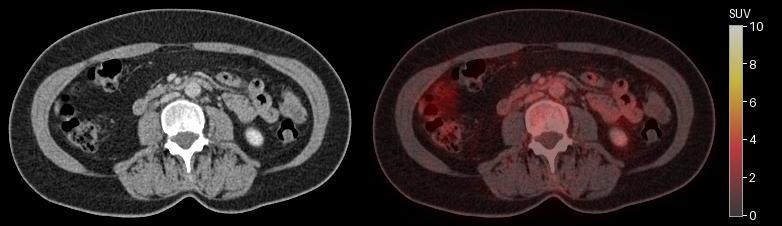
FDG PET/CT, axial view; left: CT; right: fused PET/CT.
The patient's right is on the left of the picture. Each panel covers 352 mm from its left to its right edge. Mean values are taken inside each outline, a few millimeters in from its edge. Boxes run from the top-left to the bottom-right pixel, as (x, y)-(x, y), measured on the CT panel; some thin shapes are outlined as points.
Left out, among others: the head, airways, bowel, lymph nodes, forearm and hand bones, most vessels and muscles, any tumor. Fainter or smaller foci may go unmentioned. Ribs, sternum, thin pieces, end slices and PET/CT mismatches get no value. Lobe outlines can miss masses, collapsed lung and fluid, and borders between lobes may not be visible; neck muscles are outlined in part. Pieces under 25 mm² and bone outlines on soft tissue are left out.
The slice passes through the abdomen.
Anatomy and uptake:
Left kidney: (246, 129)-(262, 145)
Pancreas: (149, 87)-(162, 95)
Aorta: (184, 84)-(200, 97)
Inferior vena cava: (161, 92)-(177, 101)
Left deep back muscles: (195, 150)-(251, 194); SUVmean 0.7
Right deep back muscles: (123, 156)-(185, 195); SUVmean 0.8
Left psoas: (206, 107)-(232, 138); SUVmean 0.7
Right psoas: (138, 112)-(158, 145); SUVmean 0.7
Vertebra: (161, 101)-(203, 134) and outline (201, 136) (206, 139) (206, 143) (202, 148) (195, 149) (191, 153) (189, 171) (187, 171) (183, 156) (177, 152) (170, 152) (166, 144) (172, 142) (181, 149) (188, 150); SUVmean 2.0